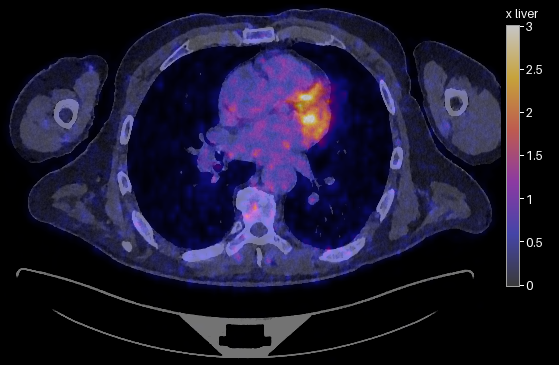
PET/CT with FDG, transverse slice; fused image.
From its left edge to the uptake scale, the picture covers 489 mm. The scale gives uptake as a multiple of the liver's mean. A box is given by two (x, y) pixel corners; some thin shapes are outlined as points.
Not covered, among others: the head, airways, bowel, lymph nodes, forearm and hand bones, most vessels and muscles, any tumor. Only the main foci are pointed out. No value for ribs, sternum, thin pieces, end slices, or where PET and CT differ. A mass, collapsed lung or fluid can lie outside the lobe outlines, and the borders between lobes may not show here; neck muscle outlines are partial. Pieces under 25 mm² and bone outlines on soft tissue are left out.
Thoracic level.
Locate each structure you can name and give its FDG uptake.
The left lower lobe is at (285, 160)-(382, 248), mean uptake 0.3 times the liver's. Right lower lobe, (133, 162)-(253, 248), mean uptake 0.2 times the liver's. The right middle lobe is at (127, 88)-(217, 181), mean uptake 0.2 times the liver's. The left upper lobe is at (294, 42)-(392, 191), mean uptake 0.2 times the liver's. Right upper lobe, (133, 46)-(255, 122) and (130, 177)-(140, 185), mean uptake 0.1 times the liver's. The myocardium is at (312, 92)-(325, 108), peak uptake 2.6 times the liver's mean. Left atrium, (235, 120)-(308, 160), mean uptake 0.9 times the liver's. Right atrium, (218, 70)-(240, 108), mean uptake 0.7 times the liver's. Right ventricle (260, 53)-(312, 94): mean uptake 0.8 times the liver's. The aorta is at (231, 80)-(275, 116) and (261, 165)-(296, 193), mean uptake 0.8 times the liver's. Left deep back muscles (264, 247)-(308, 268): mean uptake 0.4 times the liver's. The right deep back muscles are at (212, 246)-(254, 268), mean uptake 0.4 times the liver's. Left humerus, (445, 88)-(468, 114), mean uptake 0.2 times the liver's. Right humerus, (53, 99)-(77, 128), mean uptake 0.3 times the liver's. Right scapula: (124, 243)-(129, 248). Sternum: (242, 26)-(273, 44). Vertebrae (parts of two levels), (226, 187)-(289, 254) and (257, 249)-(262, 265), mean uptake 0.8 times the liver's. Right ribs: (161, 39)-(192, 68) and (121, 113)-(132, 142) and (118, 170)-(129, 192) and (132, 209)-(155, 246) and (236, 221)-(241, 230) and (181, 247)-(219, 262). The left ribs are at (326, 35)-(343, 46) and (380, 78)-(394, 112) and (390, 146)-(402, 166) and (378, 187)-(394, 219) and (321, 237)-(366, 262).